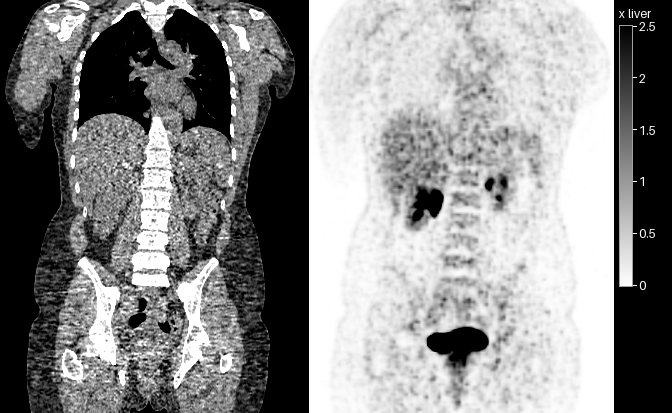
PET/CT with FDG, coronal reformat; CT on the left, PET in inverted gray scale on the right.
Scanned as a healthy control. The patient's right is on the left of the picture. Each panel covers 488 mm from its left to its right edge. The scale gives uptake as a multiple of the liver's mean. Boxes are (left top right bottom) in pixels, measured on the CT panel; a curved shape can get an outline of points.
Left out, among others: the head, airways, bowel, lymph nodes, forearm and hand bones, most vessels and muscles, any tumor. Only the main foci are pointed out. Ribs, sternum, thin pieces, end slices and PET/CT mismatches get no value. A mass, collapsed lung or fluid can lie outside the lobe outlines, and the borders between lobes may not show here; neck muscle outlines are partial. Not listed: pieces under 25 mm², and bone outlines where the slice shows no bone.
The plane lies in the middle of the trunk.
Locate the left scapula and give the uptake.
At (229 23 248 50) and (249 9 262 20); mean uptake 0.4 times the liver's.
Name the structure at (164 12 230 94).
Left upper lobe, mean uptake 0.3 times the liver's.
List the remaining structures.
Myocardium: (181 98 195 113)
Vertebrae (parts of 10 levels): (140 0 178 14) and (148 16 164 28) and (149 117 164 132) and (146 133 169 148) and (144 151 170 167) and (141 170 171 188) and (141 190 170 208) and (141 211 168 229) and (136 231 166 249) and (132 252 169 270); mean uptake 0.9 times the liver's
Right kidney: (93 173 137 239); mean uptake 2.3 times the liver's
Left gluteus maximus: (207 373 236 412) and (226 305 239 352); mean uptake 0.2 times the liver's
Right gluteus maximus: (61 384 86 412); mean uptake 0.3 times the liver's
Right ilium and acetabulum: outline 82,258 86,259 95,269 105,286 114,287 114,293 116,294 114,299 116,302 110,316 110,329 112,340 114,341 114,356 116,357 114,364 111,364 101,356 104,349 103,341 97,336 90,336 89,333 97,317 98,302 94,284 78,264; mean uptake 0.6 times the liver's
Liver: (76 114 144 214); mean uptake on this slice 1.1 times the whole liver's mean
Left iliacus: (190 262 202 274)
Right psoas: (111 190 139 267); mean uptake 0.3 times the liver's
Pulmonary artery: (132 67 147 75) and (172 56 184 66)
Left atrium: (149 75 178 99); mean uptake 0.8 times the liver's
Left ilium, acetabulum and ischium: outline 211,258 216,259 217,264 211,269 202,284 198,313 199,323 208,337 208,343 203,347 201,356 184,373 178,386 174,387 174,372 181,367 183,344 188,331 188,316 182,301 184,290 190,280 195,279; mean uptake 0.7 times the liver's
Left gluteus medius: (204 268 228 349); mean uptake 0.3 times the liver's
Right ribs: outline 132,3 139,4 139,8 126,11 119,20 112,22 113,19 119,16 126,9 128,9 and (142 13 145 18) and (91 32 98 40) and (80 51 84 58) and (76 63 81 71) and (74 76 78 84) and (74 89 78 100) and (74 108 78 119) and (73 129 75 141) and (70 155 73 166) and (75 183 78 192) and (84 206 86 216)
Right gluteus medius: (59 268 91 349); mean uptake 0.2 times the liver's
Left lower lobe: (183 89 230 141); mean uptake 0.3 times the liver's
Stomach: (181 138 194 147)
Right inferior pubic (ischiopubic) ramus and ischium: (118 371 124 386)
Left femur: (220 354 231 372) and (202 346 206 350); mean uptake 0.1 times the liver's
Pancreas: (208 170 210 173)
Left ribs: (178 0 195 15) and (167 15 170 18) and (210 25 217 31) and (221 41 227 50) and (226 56 230 65) and (229 72 234 81) and (230 88 234 97) and (231 104 234 115) and (230 123 233 135) and (232 148 234 159) and (228 176 231 185) and (221 201 223 208)
Right scapula: (57 10 84 41) and (45 4 58 15); mean uptake 0.5 times the liver's
Right humerus: (48 22 58 33)
Right gluteus minimus: outline 92,300 94,300 96,306 95,317 93,323 84,335 84,339 78,343 82,330 87,323
Left kidney: (174 154 208 219); mean uptake 0.8 times the liver's
Left gluteus minimus: (206 324 211 330)
Right lower lobe: (78 83 149 132); mean uptake 0.3 times the liver's
Left psoas: (169 190 187 261); mean uptake 0.2 times the liver's
Right middle lobe: (80 73 133 88); mean uptake 0.2 times the liver's
Right iliopsoas: (93 261 111 282)
Aorta: (168 113 182 141) and (163 44 181 58); mean uptake 0.8 times the liver's
Sacrum: (132 272 169 286) and (176 283 184 299) and (117 290 119 296); mean uptake 0.8 times the liver's
Right clavicle: (65 0 87 9); mean uptake 0.3 times the liver's
Spleen: (185 129 230 186); mean uptake 0.7 times the liver's
Right femur: (62 349 82 380) and (85 334 105 356); mean uptake 0.2 times the liver's
Right upper lobe: (82 12 151 75); mean uptake 0.3 times the liver's
Increased uptake in or close to the left kidney lies at (176 179 184 189), (187 195 192 200) and (191 177 197 186); brightest of these: peak above 2.5 times the liver's mean, the top of the scale. Increased uptake in or close to the right kidney lies at (102 186 133 222); peak above 2.5 times the liver's mean, the top of the scale.
Further areas of uptake in the abdomen or pelvis: (118 327 178 367); peak above 2.5 times the liver's mean, the top of the scale.